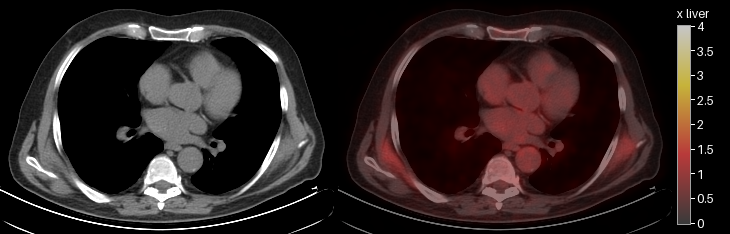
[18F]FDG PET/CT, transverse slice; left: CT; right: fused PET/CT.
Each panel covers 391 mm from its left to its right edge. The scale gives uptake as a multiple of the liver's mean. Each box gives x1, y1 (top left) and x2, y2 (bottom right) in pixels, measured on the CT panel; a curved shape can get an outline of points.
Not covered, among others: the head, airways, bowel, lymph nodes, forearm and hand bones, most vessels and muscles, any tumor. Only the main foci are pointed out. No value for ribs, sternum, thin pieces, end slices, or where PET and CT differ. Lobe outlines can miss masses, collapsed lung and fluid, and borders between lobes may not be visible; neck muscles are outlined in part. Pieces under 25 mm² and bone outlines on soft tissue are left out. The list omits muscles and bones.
Chest.
Left lower lobe, x1=192 y1=139 x2=266 y2=193, mean uptake 0.2 times the liver's. Right lower lobe x1=61 y1=118 x2=162 y2=192: mean uptake 0.3 times the liver's. Right middle lobe, x1=58 y1=37 x2=168 y2=124, mean uptake 0.2 times the liver's. Left upper lobe x1=215 y1=38 x2=280 y2=150: mean uptake 0.2 times the liver's. The myocardium is at x1=203 y1=70 x2=243 y2=118, mean uptake 0.6 times the liver's. Left atrium, x1=152 y1=108 x2=204 y2=140, mean uptake 0.8 times the liver's. Right atrium, x1=140 y1=64 x2=169 y2=102, mean uptake 0.7 times the liver's. Right ventricle x1=173 y1=53 x2=223 y2=88: mean uptake 0.6 times the liver's. Aorta, x1=169 y1=83 x2=196 y2=108 and x1=178 y1=147 x2=202 y2=172, mean uptake 0.8 times the liver's.